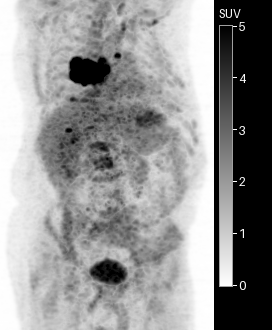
FDG PET maximum intensity projection (MIP), seen from 35° right of the front (right anterior oblique), from the shoulders to the upper thighs; darker means more uptake.
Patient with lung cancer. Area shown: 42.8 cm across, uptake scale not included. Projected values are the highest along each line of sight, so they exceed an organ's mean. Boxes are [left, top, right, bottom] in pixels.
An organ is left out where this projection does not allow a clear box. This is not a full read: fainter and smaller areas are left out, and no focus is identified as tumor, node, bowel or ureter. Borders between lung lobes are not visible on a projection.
Visible uptake, head to foot:
- Left thyroid lobe: [113, 0, 127, 17]; projected value about SUV 2.1
- Liver: [37, 90, 159, 192]; projected value about SUV 2.7
- Right kidney: [48, 123, 88, 187]; peak above SUV 5, the top of the scale
- Left kidney: [117, 141, 151, 189]; peak SUV 3.3 in this picture
- Urinary bladder: [87, 257, 128, 288]; peak above SUV 5, the top of the scale
An area of increased uptake lies in the chest, right of the midline, covering [67, 54, 111, 87]; peak above SUV 5, the top of the scale. There is a focus of increased uptake in the chest, right of the midline (peak above SUV 5, the top of the scale), at [113, 52, 121, 59]. A focus of increased uptake lies in the abdomen, right of the midline, at [65, 127, 72, 133]; peak above SUV 5, the top of the scale. There is a focus of increased uptake in the chest, left of the midline (peak SUV 4.1 in this picture), at [119, 22, 126, 34].